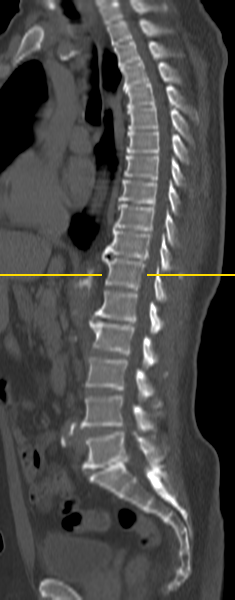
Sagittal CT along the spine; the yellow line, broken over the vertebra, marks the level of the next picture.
The slice is at T12.
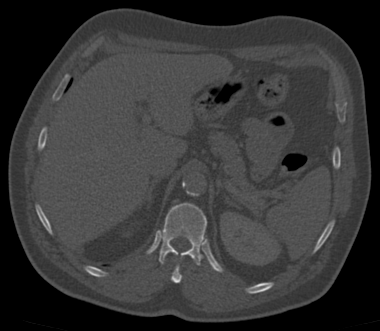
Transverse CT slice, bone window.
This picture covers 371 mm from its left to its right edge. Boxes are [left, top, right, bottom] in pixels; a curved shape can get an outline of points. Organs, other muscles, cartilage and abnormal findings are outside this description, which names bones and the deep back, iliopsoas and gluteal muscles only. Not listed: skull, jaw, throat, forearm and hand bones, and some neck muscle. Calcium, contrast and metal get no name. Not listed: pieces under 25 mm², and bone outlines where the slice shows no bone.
On this slice:
- Part of T11: [172, 264, 180, 282]
- T12: [158, 203, 206, 265]
- Left rib 8: [335, 103, 346, 123]
- Left rib 9: [334, 147, 340, 169]
- Left rib 10: [312, 221, 333, 254]
- Left rib 11: [246, 283, 271, 293]
- Left rib 12: [202, 241, 222, 271]
- Right rib 8: [52, 75, 69, 100]
- Right rib 9: [38, 127, 46, 151]
- Right rib 10: [37, 204, 52, 236]
- Right rib 11: [86, 266, 106, 276]
- Right rib 12: [147, 232, 160, 252]
- Left paraspinal muscles: [183, 264, 240, 306]
- Right paraspinal muscles: [107, 257, 170, 297]